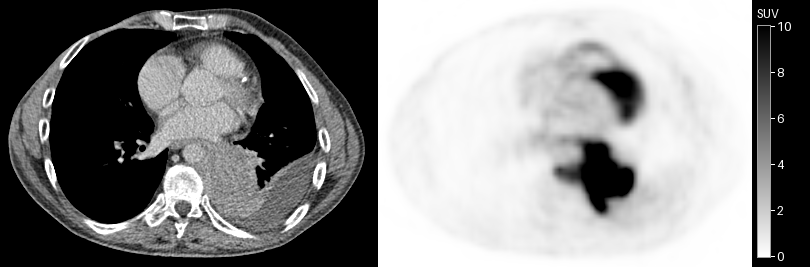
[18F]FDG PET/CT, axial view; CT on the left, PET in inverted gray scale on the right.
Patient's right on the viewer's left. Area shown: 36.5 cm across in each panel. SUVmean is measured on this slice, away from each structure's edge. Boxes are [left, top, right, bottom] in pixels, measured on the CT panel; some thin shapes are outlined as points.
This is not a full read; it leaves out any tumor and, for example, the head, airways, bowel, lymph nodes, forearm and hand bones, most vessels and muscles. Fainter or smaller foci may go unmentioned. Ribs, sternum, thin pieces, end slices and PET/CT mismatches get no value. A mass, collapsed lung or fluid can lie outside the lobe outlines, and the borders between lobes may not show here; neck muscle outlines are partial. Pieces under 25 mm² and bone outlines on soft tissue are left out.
The slice passes through the chest.
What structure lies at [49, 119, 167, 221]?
Lower lobe of the right lung, mean SUV 0.4.
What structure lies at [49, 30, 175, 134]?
Middle lobe of the right lung, mean SUV 0.3.
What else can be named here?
Right paraspinal muscles: [133, 221, 175, 241]; mean SUV 0.8
Right ventricle: [170, 42, 244, 75]; mean SUV 3.0
Right ribs: [60, 38, 84, 67] and [43, 90, 53, 107] and [40, 119, 48, 143] and [45, 159, 56, 189] and [144, 194, 164, 219] and outline 139,215 142,215 136,220 130,221 127,226 105,234 96,231 88,223 90,221 103,225 121,224
Left atrium: [160, 101, 236, 138]; mean SUV 2.1
Upper lobe of the left lung: [225, 33, 315, 187]; mean SUV 0.7
Sternum: [172, 15, 206, 28]
Left ventricle: [210, 82, 236, 107]
Heart muscle: [216, 75, 258, 117]; above the display maximum of SUV 10
Left ribs: [299, 75, 316, 103] and [319, 130, 329, 152] and [313, 164, 324, 189] and outline 205,196 211,208 225,222 254,237 234,235 217,227 201,205 and [282, 205, 307, 232]
Aorta: [182, 71, 212, 101] and [182, 144, 204, 163]; mean SUV 2.4
Left paraspinal muscles: [185, 222, 232, 246]; mean SUV 0.8
Right atrium: [136, 55, 182, 112]; mean SUV 1.7
Vertebrae (parts of two levels): outline 176,165 190,168 198,176 201,215 188,215 193,204 179,198 173,204 178,215 168,214 151,226 148,221 166,206 165,179 and [176, 222, 187, 235]
An area of increased uptake lies in the chest, left of the midline, next to a left rib and the spine, covering [175, 140, 260, 219]; peak above the display maximum of SUV 10.